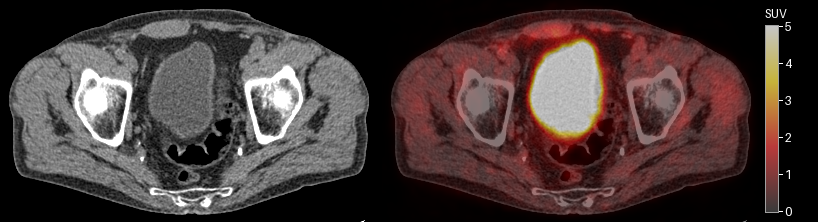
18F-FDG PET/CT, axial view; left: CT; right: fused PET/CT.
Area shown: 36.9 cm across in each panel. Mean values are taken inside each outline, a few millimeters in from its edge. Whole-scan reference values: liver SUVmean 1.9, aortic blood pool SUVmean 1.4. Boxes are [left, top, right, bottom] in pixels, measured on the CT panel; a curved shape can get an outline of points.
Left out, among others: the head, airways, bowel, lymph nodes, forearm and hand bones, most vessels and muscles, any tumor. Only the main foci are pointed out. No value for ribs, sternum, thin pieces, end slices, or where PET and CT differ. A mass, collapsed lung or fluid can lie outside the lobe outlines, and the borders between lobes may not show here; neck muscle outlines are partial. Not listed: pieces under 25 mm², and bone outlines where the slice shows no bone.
Pelvis.
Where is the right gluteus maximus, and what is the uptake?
Outline 30,139 51,147 78,151 105,167 126,173 149,196 134,198 123,190 81,176 37,169 28,161; SUVmean about 0.5.
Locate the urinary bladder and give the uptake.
At [149, 43, 213, 133]; peak over SUV 5, where the scale ends.
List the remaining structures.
Sacrum: [150, 187, 232, 206]; SUVmean about 0.4
Left gluteus minimus: outline 316,68 324,71 324,95 320,106 298,132 287,136 307,98 310,76; SUVmean about 0.8
Left gluteus maximus: outline 344,140 349,140 352,147 352,155 344,166 296,173 255,195 239,195 257,173 282,157 316,145; SUVmean about 0.5
Left external iliac or femoral artery: [250, 42, 264, 58]
Right gluteus medius: [16, 73, 59, 144]; SUVmean about 0.8
Right external iliac or femoral artery: [114, 48, 126, 59]
Left external iliac or femoral vein: [239, 54, 253, 69]
Left gluteus medius: [288, 71, 360, 147]; SUVmean about 0.9
Right ilium and acetabulum: [74, 70, 132, 146]; SUVmean about 0.3
Left iliopsoas: [251, 42, 312, 73]; SUVmean about 0.8
Right iliopsoas: [65, 45, 124, 76]; SUVmean about 0.7
Left ilium and acetabulum: [245, 65, 303, 143]; SUVmean about 0.4
Right external iliac or femoral vein: [124, 54, 136, 72]
Right gluteus minimus: outline 56,71 63,74 67,99 86,128 86,136 71,129 51,104 48,85; SUVmean about 0.6